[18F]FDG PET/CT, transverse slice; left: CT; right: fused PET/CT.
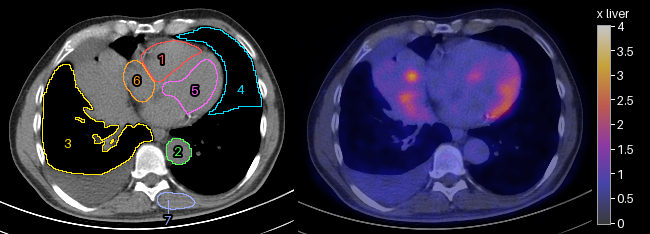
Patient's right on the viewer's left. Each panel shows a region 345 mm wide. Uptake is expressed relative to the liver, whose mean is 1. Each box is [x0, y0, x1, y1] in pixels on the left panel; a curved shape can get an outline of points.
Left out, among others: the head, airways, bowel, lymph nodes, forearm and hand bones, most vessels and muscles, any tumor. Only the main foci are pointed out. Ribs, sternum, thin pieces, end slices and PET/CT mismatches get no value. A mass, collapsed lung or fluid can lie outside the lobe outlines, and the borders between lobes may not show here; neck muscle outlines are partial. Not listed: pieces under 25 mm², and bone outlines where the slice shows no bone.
The slice passes through the chest.
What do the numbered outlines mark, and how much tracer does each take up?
1: right ventricle, mean uptake 0.8 times the liver's
2: aorta, mean uptake 0.8 times the liver's
3: right lower lobe, mean uptake 0.4 times the liver's
4: left upper lobe, mean uptake 0.2 times the liver's
5: left ventricle, mean uptake 1.1 times the liver's
6: right atrium, mean uptake 0.8 times the liver's
7: left deep back muscles, mean uptake 0.3 times the liver's
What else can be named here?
Left lower lobe: [171, 107, 261, 193]; mean uptake 0.3 times the liver's
Right middle lobe: [112, 37, 142, 58]
Myocardium: outline 202,52 213,53 220,60 225,76 224,86 219,99 207,113 190,119 187,115 206,104 216,88 218,73 215,64 204,58 181,79 165,79; peak uptake 2.5 times the liver's mean
Left atrium: [141, 96, 185, 126]; mean uptake 0.8 times the liver's
Right deep back muscles: [115, 193, 148, 210]; mean uptake 0.4 times the liver's
Sternum: [135, 24, 157, 32]
Vertebra: [135, 146, 165, 178] and outline 164,182 168,187 159,190 152,199 145,192 135,189 138,183 148,188 154,188; mean uptake 0.8 times the liver's
Right ribs: [56, 43, 71, 62] and [35, 86, 42, 103] and [34, 114, 39, 131] and [37, 144, 43, 164] and [132, 173, 134, 180] and [53, 186, 93, 211]
Left ribs: [236, 35, 254, 57] and [258, 80, 266, 97] and [260, 117, 265, 136] and [240, 156, 259, 186] and [166, 171, 183, 189]
A focus of increased uptake lies in the chest, right of the midline, at [105, 69, 115, 84]; peak uptake 3.1 times the liver's mean. A focus of increased uptake lies in the chest, right of the midline, at [99, 89, 127, 117]; peak uptake 2.5 times the liver's mean.